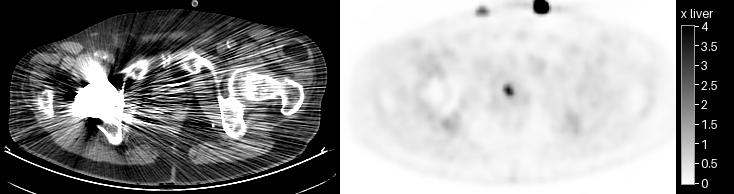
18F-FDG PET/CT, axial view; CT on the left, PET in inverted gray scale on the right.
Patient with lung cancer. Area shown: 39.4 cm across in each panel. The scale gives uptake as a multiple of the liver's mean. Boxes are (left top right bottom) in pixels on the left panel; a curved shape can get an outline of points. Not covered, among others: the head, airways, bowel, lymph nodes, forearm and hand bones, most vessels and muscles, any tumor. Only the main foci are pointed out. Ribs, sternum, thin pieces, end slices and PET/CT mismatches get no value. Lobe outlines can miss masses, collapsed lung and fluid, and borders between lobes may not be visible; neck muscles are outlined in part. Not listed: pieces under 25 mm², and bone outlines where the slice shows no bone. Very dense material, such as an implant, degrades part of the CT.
The slice passes through the pelvis.
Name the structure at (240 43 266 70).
Left iliopsoas, mean uptake 0.4 times the liver's.
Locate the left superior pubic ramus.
At (179 50 218 82).
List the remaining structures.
Right gluteus maximus: outline 50,127 88,148 119,154 147,149 153,154 153,159 145,164 94,159 58,143 51,136; mean uptake 0.3 times the liver's
Left femoral artery: (226 40 235 49)
Right femur: (68 76 117 117) and (39 99 52 115); mean uptake 0.3 times the liver's
Urinary bladder: (154 91 159 94)
Right femoral vein: (106 54 114 63)
Left femur: (228 67 303 115); mean uptake 0.4 times the liver's
Left femoral vein: (216 43 226 54)
Left gluteus maximus: (191 126 272 164); mean uptake 0.3 times the liver's
Right femoral artery: (94 51 106 58)
Left ischium: (218 95 246 138); mean uptake 0.7 times the liver's
Right hip bone: (84 60 126 144) and (122 60 150 79); mean uptake 0.7 times the liver's
There is increased uptake outside the named organs at (193 0 209 13) and (138 9 145 12) (brightest of these: peak above 4 times the liver's mean, the top of the scale). Uptake is also increased at (164 85 173 95) (peak uptake 3.9 times the liver's mean).